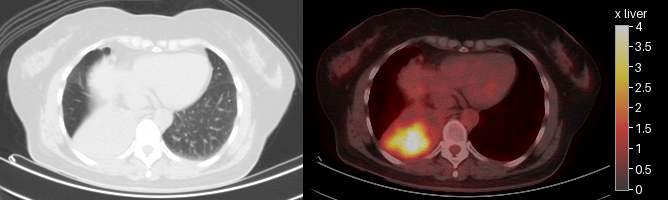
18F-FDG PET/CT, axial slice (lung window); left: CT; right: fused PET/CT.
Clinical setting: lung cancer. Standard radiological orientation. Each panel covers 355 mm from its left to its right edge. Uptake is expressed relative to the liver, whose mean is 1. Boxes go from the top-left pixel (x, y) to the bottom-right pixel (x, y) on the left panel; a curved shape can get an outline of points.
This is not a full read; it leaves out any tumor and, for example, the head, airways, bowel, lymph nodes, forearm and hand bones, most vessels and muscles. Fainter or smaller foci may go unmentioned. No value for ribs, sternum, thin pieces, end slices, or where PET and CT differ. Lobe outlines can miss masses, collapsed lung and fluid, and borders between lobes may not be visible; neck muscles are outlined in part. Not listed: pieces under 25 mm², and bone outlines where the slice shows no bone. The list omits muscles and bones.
Lower chest and upper abdomen.
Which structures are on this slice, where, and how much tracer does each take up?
Anatomy and uptake:
- Liver: (96, 64) to (113, 94)
- Left lower lobe: (162, 82) to (237, 160); mean uptake 0.3 times the liver's
- Right lower lobe: (61, 92) to (96, 118)
- Right middle lobe: (64, 47) to (110, 104) and (64, 112) to (86, 141) and (89, 114) to (105, 122) and (118, 119) to (129, 127); mean uptake 0.4 times the liver's
- Left upper lobe: (206, 48) to (233, 87)
- Myocardium: outline (189, 54) (199, 54) (206, 59) (208, 76) (192, 102) (179, 107) (169, 106) (158, 96) (155, 85) (173, 65)
- Right atrium: (116, 70) to (148, 101); mean uptake 0.8 times the liver's
- Left ventricle: (162, 58) to (204, 100); mean uptake 0.7 times the liver's
- Right ventricle: (132, 52) to (188, 87); mean uptake 0.7 times the liver's
- Aorta: (153, 109) to (172, 128)
- Inferior vena cava: (128, 97) to (146, 106)
An area of increased uptake lies in the chest, right of the midline, next to the right middle lobe, covering (76, 123) to (124, 158); peak above 4 times the liver's mean, the top of the scale.